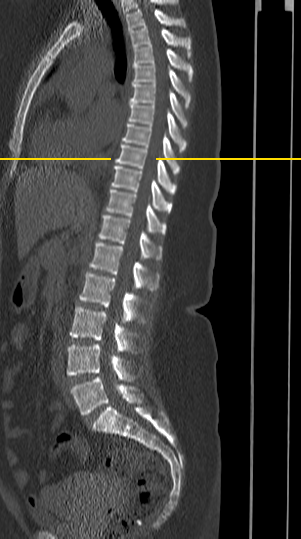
The yellow line on this side view shows where the following axial slice lies.
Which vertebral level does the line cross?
The slice is at T9.
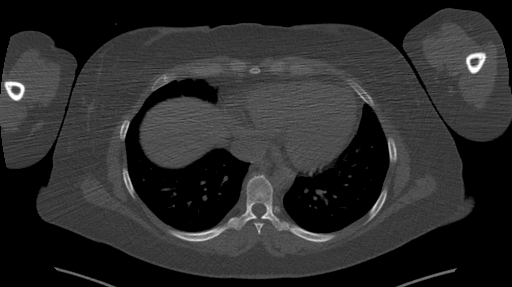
CT, axial slice, bone window.
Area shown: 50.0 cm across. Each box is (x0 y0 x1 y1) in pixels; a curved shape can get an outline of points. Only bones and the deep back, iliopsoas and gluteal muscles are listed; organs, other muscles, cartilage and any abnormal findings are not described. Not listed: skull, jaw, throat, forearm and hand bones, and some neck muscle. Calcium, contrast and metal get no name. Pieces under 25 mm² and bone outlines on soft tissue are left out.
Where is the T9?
Outline 257,175 263,175 271,185 271,213 282,225 280,230 270,219 261,218 266,213 262,202 251,206 251,213 256,218 235,228 237,220 246,211 249,180.
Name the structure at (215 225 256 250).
Right paraspinal muscles.
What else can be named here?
Right humerus: (4 80 25 101)
Part of T8: (254 223 262 231)
Left ribs: (349 83 373 105) and (388 138 396 161) and (365 189 385 224) and (274 206 279 213) and outline 282,219 312,234 333,236 327,241 309,241 286,229
Sternum: (251 68 259 72)
Left paraspinal muscles: (263 225 299 250)
Right ribs: (152 75 168 90) and (120 120 128 139) and (123 169 134 198) and outline 235,216 237,216 231,227 203,241 189,241 171,231 199,234 217,228
Left humerus: (465 51 486 74)